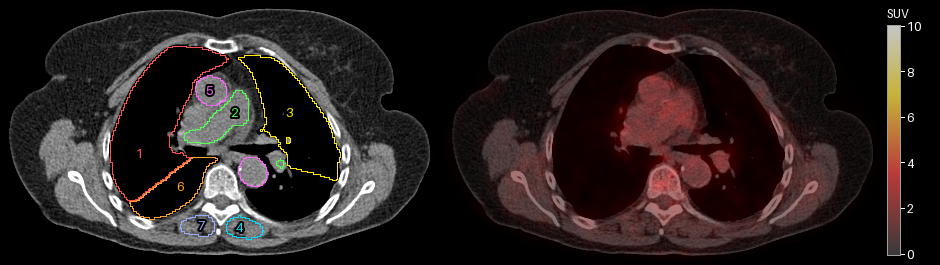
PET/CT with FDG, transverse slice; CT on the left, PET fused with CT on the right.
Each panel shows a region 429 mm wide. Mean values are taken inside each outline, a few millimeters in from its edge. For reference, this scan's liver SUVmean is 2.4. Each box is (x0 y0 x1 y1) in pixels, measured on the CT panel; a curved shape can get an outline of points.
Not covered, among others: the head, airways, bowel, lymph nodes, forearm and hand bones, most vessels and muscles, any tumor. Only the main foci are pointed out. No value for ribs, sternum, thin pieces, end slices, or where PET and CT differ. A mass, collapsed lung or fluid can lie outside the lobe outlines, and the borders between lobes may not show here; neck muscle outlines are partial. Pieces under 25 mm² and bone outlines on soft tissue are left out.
The slice passes through the chest.
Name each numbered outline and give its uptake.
1: right upper lobe, SUVmean 0.5, well below the liver
2: pulmonary artery, SUVmean 2.0, below the liver
3: left upper lobe, SUVmean 0.5, well below the liver
4: left deep back muscles, SUVmean 0.9
5: aorta, SUVmean 1.8, below the liver
6: right lower lobe, SUVmean 0.6, well below the liver
7: right deep back muscles, SUVmean 0.9
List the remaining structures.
Left lower lobe: (247 158 334 220); SUVmean 0.7, well below the liver
Left scapula: (328 181 374 221)
Right scapula: outline 70,171 76,171 80,174 88,195 112,217 114,223 88,199 81,185 69,178 68,173
Sternum: (206 39 236 53)
Vertebra: (204 166 239 199) and (203 204 239 223); SUVmean 2.3
Right ribs: (103 133 109 159) and (103 172 111 188) and (110 197 122 209) and (130 217 153 228)
Left ribs: (327 113 339 137) and (343 146 349 163) and (338 169 348 186) and (315 195 337 220) and (240 196 271 222)